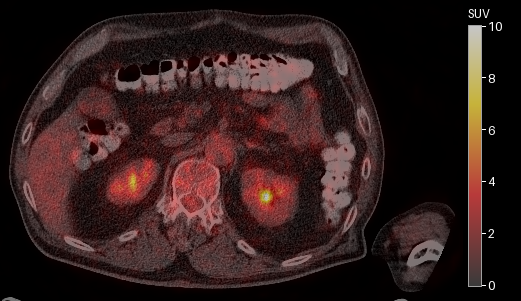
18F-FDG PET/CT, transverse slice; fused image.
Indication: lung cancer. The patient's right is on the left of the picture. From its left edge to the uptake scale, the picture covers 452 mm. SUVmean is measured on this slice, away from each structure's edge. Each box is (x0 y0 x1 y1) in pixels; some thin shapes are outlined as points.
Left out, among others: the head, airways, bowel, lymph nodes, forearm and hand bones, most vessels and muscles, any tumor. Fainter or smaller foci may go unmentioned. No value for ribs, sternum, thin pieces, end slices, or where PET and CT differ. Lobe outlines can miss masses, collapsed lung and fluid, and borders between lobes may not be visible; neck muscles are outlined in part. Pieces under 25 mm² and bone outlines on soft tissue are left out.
Abdominal level.
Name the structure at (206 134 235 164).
Aorta, mean SUV 2.1.
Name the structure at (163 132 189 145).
IVC, mean SUV 1.0.
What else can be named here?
Vertebra: (163 158 219 231); mean SUV 2.5
Right kidney: (106 158 160 204); mean SUV 3.3
Right ribs: (23 123 31 142) and (24 182 35 208) and (118 231 135 241) and (64 237 92 250)
Left humerus: (407 240 443 266); mean SUV 0.3
Left kidney: (240 168 297 225); mean SUV 2.3
Left adrenal: (244 138 268 150)
Left ribs: (357 106 369 130) and (363 158 369 177) and (344 206 356 231) and (238 240 254 253) and (283 254 311 265)
Right paraspinal muscles: (109 225 179 267); mean SUV 0.8
Liver: (27 102 80 231); mean SUV 1.6
Pancreas: (176 103 202 127); mean SUV 1.3
Left paraspinal muscles: (193 231 259 274); mean SUV 0.8
Gallbladder: (76 88 117 119); mean SUV 1.2
Increased uptake in or close to the left kidney lies at (257 187 273 205) and (276 188 282 195); brightest of these: peak above the display maximum of SUV 10. On PET there is increased uptake at (117 185 122 189), (127 172 137 193) and (143 171 147 178), in or next to the right kidney (highest among them: SUV up to 7.3 here).